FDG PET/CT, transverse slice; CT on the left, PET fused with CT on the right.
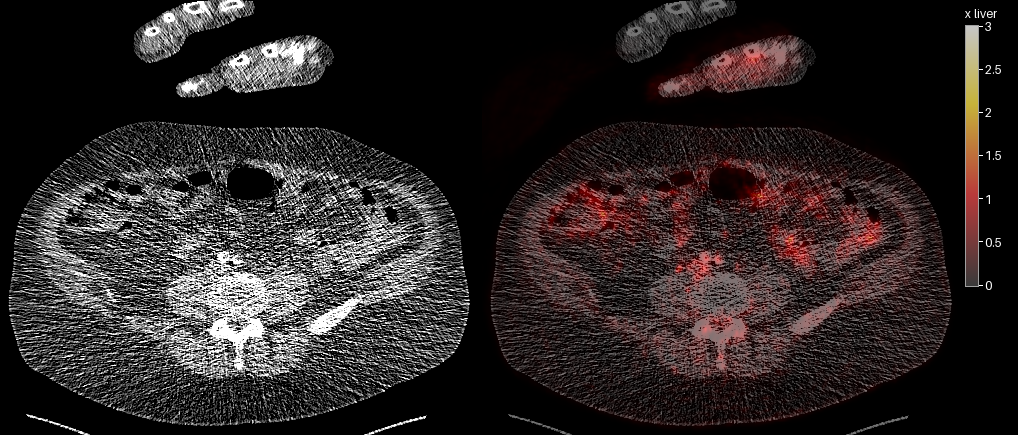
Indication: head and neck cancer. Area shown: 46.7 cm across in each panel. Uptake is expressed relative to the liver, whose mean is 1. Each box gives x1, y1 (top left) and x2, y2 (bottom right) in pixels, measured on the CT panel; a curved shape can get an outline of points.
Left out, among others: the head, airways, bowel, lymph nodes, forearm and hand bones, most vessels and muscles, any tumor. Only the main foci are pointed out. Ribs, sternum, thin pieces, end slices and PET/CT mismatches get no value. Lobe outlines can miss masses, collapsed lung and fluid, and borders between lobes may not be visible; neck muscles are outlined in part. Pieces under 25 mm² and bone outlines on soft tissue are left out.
Lower abdomen, at the iliac crests.
Outlined structures:
Left common iliac artery: x1=233 y1=255 x2=241 y2=265
Right common iliac artery: x1=217 y1=250 x2=232 y2=263
Left deep back muscles: x1=247 y1=332 x2=307 y2=374; mean uptake 0.2 times the liver's
Right deep back muscles: x1=169 y1=334 x2=232 y2=376; mean uptake 0.2 times the liver's
Left psoas: x1=270 y1=269 x2=306 y2=311; mean uptake 0.2 times the liver's
Right psoas: x1=169 y1=273 x2=205 y2=316; mean uptake 0.1 times the liver's
Left ilium: outline 359,297 361,299 350,311 329,329 318,333 311,331 310,326 321,315; mean uptake 0.3 times the liver's
Vertebrae (parts of two levels): x1=228 y1=274 x2=258 y2=286 and x1=210 y1=318 x2=224 y2=334 and x1=251 y1=319 x2=262 y2=332 and outline 249,324 254,325 259,334 248,336 244,340 239,358 242,366 238,368 235,365 234,343 226,337 217,337 216,334 224,325 237,334; mean uptake 0.3 times the liver's